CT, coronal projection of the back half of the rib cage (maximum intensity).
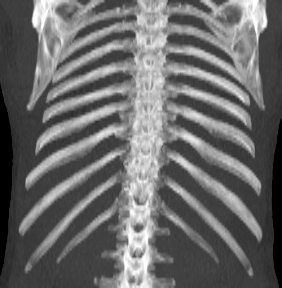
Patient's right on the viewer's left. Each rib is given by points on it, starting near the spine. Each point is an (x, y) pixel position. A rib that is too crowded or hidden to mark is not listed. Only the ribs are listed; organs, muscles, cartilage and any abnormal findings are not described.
Right 2nd rib: (101, 1) (81, 12)
Left 2nd rib: (222, 14)
Right 3rd rib: (122, 12) (101, 17) (80, 25)
Left 3rd rib: (181, 9) (201, 15) (222, 27)
Right 4th rib: (122, 27) (101, 34) (79, 44)
Left 4th rib: (180, 29) (200, 34) (220, 44)
Right 5th rib: (120, 44) (99, 52) (78, 63)
Left 5th rib: (178, 48) (199, 53) (219, 63)
Right 6th rib: (119, 66) (98, 73) (77, 82)
Left 6th rib: (178, 68) (198, 73) (219, 82)
Right 7th rib: (119, 88) (98, 94) (77, 102)
Left 7th rib: (177, 88) (198, 94) (219, 103)
Right 8th rib: (119, 108) (98, 113) (77, 124)
Left 8th rib: (177, 109) (198, 116) (218, 128)
Right 9th rib: (118, 130) (96, 138) (74, 151)
Left 9th rib: (176, 131) (196, 142) (215, 156)
Right 10th rib: (115, 153) (92, 168) (69, 184)
Left 10th rib: (174, 155) (192, 169) (211, 185)
Right 11th rib: (111, 181) (89, 198) (67, 220)
Left 11th rib: (170, 182) (189, 199) (208, 218)
Right 12th rib: (109, 213) (87, 231) (65, 250)
Left 12th rib: (167, 212) (187, 229) (206, 246)